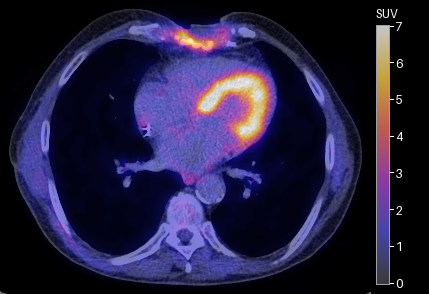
PET/CT with FDG, axial slice; fused image.
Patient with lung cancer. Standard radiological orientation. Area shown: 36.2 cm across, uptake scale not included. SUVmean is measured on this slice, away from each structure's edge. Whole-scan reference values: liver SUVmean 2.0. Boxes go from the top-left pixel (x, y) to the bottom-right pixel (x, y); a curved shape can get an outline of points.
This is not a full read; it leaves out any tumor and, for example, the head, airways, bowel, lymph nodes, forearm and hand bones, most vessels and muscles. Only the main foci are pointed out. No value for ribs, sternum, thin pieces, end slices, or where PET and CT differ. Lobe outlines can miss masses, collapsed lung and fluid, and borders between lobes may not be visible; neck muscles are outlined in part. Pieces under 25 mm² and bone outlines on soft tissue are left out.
The slice passes through the chest.
Anatomy and uptake:
Left lower lobe: (212, 143) to (323, 256); SUVmean about 0.4, well below the liver
Right lower lobe: (50, 134) to (182, 253); SUVmean about 0.4, well below the liver
Right middle lobe: (50, 40) to (157, 145); SUVmean about 0.3, well below the liver
Left upper lobe: (243, 43) to (325, 156); SUVmean about 0.4, well below the liver
Myocardium: outline (246, 66) (263, 67) (274, 75) (279, 86) (279, 102) (263, 136) (246, 148) (233, 149) (229, 143) (243, 137) (260, 120) (267, 102) (266, 83) (260, 77) (249, 76) (241, 80) (219, 105) (193, 106) (227, 75); SUVmean about 5.1, well above the liver
Left atrium: (158, 124) to (228, 171); SUVmean about 1.4, below the liver
Right atrium: (133, 80) to (185, 136); SUVmean about 1.6, below the liver
Left ventricle: (192, 77) to (266, 142); SUVmean about 4.0, well above the liver
Right ventricle: (164, 55) to (246, 108); SUVmean about 1.6, below the liver
Aorta: (196, 174) to (225, 203); SUVmean about 1.3, below the liver
Left deep back muscles: (193, 251) to (237, 274); SUVmean about 1.2
Right deep back muscles: (140, 249) to (182, 271); SUVmean about 1.1
Vertebrae (parts of three levels): outline (180, 194) (189, 195) (195, 200) (200, 211) (187, 202) (183, 206) (186, 211) (173, 214) (172, 219) (179, 226) (174, 234) (179, 240) (169, 242) (167, 237) (170, 234) (170, 221) (167, 209) (170, 200) and (192, 231) to (202, 242) and (170, 241) to (203, 257) and (186, 263) to (189, 271)
Right ribs: (59, 50) to (87, 85) and (41, 121) to (49, 153) and outline (50, 183) (54, 186) (58, 202) (65, 215) (69, 234) (59, 220) (53, 206) (52, 197) (50, 196) and outline (162, 224) (165, 225) (167, 233) (152, 253) (129, 262) (113, 262) (116, 258) (132, 254) (145, 245)
Left ribs: (306, 72) to (323, 103) and (326, 135) to (332, 169) and outline (320, 201) (316, 217) (299, 245) (288, 256) (273, 263) (286, 254) (289, 244) (301, 230) (313, 207) and outline (207, 222) (211, 225) (218, 241) (235, 256) (218, 251) (208, 242) (203, 234)
Increased uptake in the chest, near the midline covers (169, 28) to (227, 47) (peak SUV 6.8 in this picture).